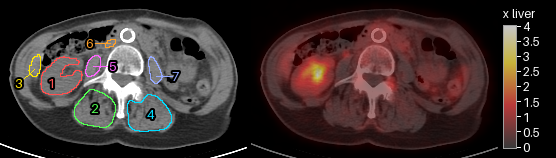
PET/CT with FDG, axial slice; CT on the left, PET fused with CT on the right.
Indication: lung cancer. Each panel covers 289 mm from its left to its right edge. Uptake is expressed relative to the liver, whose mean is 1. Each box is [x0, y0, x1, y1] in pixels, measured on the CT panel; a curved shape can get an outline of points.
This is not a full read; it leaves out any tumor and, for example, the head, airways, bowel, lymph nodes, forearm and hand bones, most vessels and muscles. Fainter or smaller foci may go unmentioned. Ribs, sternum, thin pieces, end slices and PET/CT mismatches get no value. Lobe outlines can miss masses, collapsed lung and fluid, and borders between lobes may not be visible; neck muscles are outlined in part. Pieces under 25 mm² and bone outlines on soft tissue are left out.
Abdomen.
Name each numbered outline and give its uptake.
1: right kidney, mean uptake 1.4 times the liver's
2: right deep back muscles, mean uptake 0.4 times the liver's
3: liver
4: left deep back muscles, mean uptake 0.3 times the liver's
5: right psoas, mean uptake 0.3 times the liver's
6: inferior vena cava
7: left psoas
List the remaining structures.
Aorta: [120, 29, 135, 41]
Vertebrae (parts of two levels): outline 120,46 134,48 142,59 142,70 137,75 120,72 109,75 121,88 128,84 135,87 135,97 128,93 123,101 122,117 117,116 118,97 113,89 105,87 99,81 84,85 104,72 110,53 and [136, 88, 142, 100]; mean uptake 0.7 times the liver's
On PET there is increased uptake at [54, 63, 74, 82], in or next to the right kidney (peak uptake 3.9 times the liver's mean).